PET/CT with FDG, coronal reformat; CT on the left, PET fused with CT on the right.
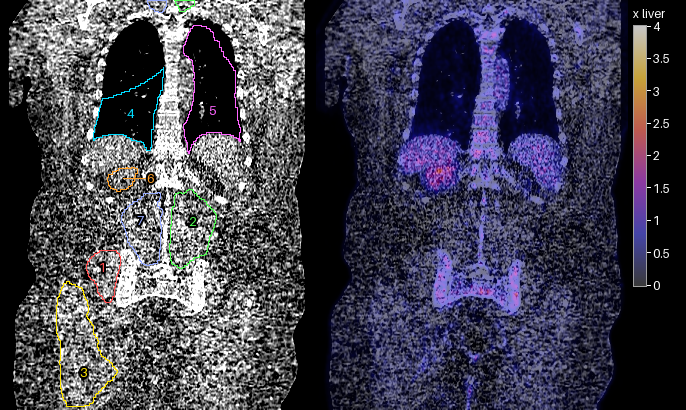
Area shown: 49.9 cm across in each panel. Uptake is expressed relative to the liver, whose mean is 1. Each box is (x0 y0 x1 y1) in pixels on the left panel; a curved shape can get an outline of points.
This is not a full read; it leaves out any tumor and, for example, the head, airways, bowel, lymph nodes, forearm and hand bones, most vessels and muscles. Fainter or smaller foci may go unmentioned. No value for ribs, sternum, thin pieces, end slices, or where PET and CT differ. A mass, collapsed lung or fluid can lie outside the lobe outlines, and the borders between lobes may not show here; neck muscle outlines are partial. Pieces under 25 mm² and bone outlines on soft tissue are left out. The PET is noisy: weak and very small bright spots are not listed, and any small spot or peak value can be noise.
The plane lies in the back part of the trunk.
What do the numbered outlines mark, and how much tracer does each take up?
1: right gluteus medius, about 0.3 x liver
2: left paraspinal muscles, about 0.3 x liver
3: right gluteus maximus, about 0.3 x liver
4: lower lobe of the right lung, about 0.3 x liver
5: lower lobe of the left lung, about 0.3 x liver
6: right kidney, about 1.5 x liver
7: right paraspinal muscles, about 0.3 x liver
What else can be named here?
Liver: (86 136 139 178); mean uptake on this slice 1.1 times the whole liver's mean
Upper lobe of the left lung: outline 197,19 206,20 218,26 224,36 228,38 235,69 224,55 220,41 215,39 214,32 206,25 193,24 194,20
Upper lobe of the right lung: (102 20 163 97); about 0.2 x liver
Spleen: (193 135 242 191); about 0.9 x liver
Aorta: (177 57 192 112); about 0.9 x liver
Left gluteus maximus: (181 281 259 409); about 0.3 x liver
Left gluteus medius: (205 264 227 299); about 0.3 x liver
Left iliac bone: (190 259 205 312); about 1.1 x liver
Right iliac bone: (115 249 135 306); about 1.0 x liver
Sacrum: (132 274 192 306) and (152 269 175 279); about 1.0 x liver
Left scapula: (255 23 266 44) and outline 219,0 231,0 235,3 248,3 249,1 256,0 249,4 249,12 240,5 236,5 235,3 221,2; about 0.6 x liver
Right scapula: outline 84,0 103,0 95,3 90,9 86,27 82,30 77,21 77,15 87,9 87,4; about 0.5 x liver
Vertebrae (parts of 17 levels): (166 4 176 12) and (175 9 194 22) and (151 10 169 22) and (164 25 182 41) and (165 45 180 58) and (165 59 177 71) and (165 72 176 84) and (163 85 176 97) and (161 101 178 112) and (158 116 178 128) and (156 130 179 145) and (155 146 180 159) and (155 163 182 188) and (152 182 157 188) and (178 182 183 189) and (164 193 169 204) and (164 212 168 222) and (163 227 167 242) and (160 245 166 257) and (151 258 170 268); about 1.0 x liver
Right ribs: (127 12 149 19) and (158 28 162 33) and (109 32 115 40) and (101 48 106 55) and (98 60 104 66) and (96 73 101 81) and (96 89 101 97) and (93 108 97 116) and (87 129 92 138) and (81 155 85 163) and (143 168 151 176) and (87 183 91 189) and (107 198 111 203)
Left ribs: (225 25 231 31) and (183 28 187 33) and (233 40 238 44) and (235 54 240 60) and (238 70 242 78) and (236 88 242 99) and (240 110 244 118) and (243 133 248 142) and (182 149 184 154) and (246 157 251 166) and (185 170 198 185) and (239 183 243 189) and (216 198 225 203)
Increased uptake in or close to the right kidney lies at (121 168 125 172); up to 2.4 x liver.